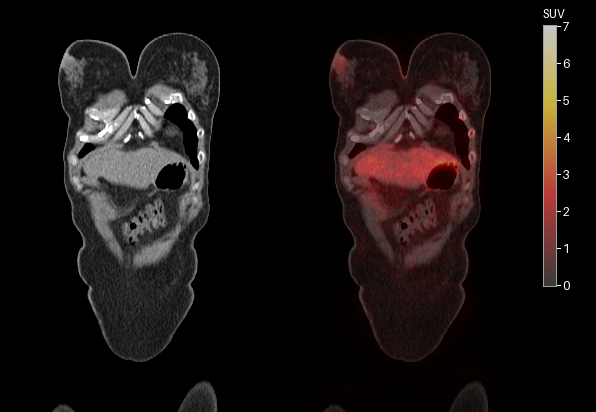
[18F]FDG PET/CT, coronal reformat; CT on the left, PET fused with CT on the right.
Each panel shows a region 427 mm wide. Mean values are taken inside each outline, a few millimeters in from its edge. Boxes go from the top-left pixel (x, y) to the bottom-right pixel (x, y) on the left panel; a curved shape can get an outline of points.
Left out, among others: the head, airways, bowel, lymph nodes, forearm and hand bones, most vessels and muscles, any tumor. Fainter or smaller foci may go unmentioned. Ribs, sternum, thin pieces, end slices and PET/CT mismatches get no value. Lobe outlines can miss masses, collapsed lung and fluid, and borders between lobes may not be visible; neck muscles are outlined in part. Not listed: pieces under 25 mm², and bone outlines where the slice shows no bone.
The plane lies in the front part of the trunk.
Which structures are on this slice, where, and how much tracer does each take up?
The liver is at (83, 146) to (182, 190) and (107, 206) to (118, 218), mean SUV 2.1. Lower lobe of the left lung at (190, 154) to (197, 166). Middle lobe of the right lung at (80, 144) to (92, 154). Upper lobe of the left lung (165, 103) to (197, 154): mean SUV 0.5. Stomach with its contents (152, 161) to (188, 190): mean SUV 0.9. Right rib: (80, 137) to (86, 139). The left ribs are at (179, 94) to (181, 100) and (189, 110) to (194, 119) and (197, 129) to (203, 136) and (198, 152) to (203, 162).